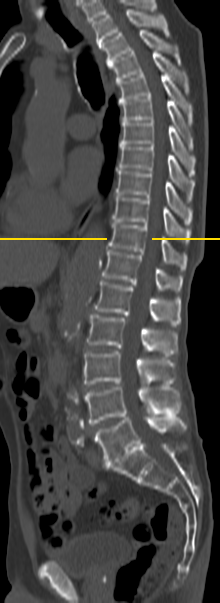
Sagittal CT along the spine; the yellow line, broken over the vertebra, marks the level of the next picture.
The line runs through the body of T11.
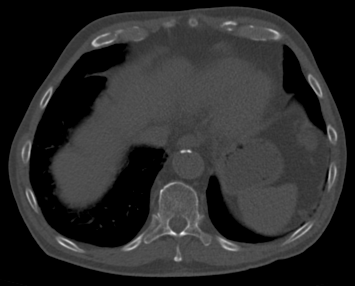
Axial CT, bone window.
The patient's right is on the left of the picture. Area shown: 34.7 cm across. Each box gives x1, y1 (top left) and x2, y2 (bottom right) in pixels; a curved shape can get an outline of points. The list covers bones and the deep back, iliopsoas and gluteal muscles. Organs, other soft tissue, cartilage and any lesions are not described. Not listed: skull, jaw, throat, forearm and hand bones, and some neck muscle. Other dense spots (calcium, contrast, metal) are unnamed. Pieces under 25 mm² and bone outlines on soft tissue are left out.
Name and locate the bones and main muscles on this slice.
| Structure | Location |
|---|---|
| part of T10 | x1=174 y1=250 x2=181 y2=261 |
| T11 | x1=145 y1=182 x2=210 y2=244 |
| left rib 7 | x1=308 y1=74 x2=321 y2=96 |
| left rib 8 | x1=328 y1=123 x2=336 y2=142 |
| left rib 9 | x1=328 y1=162 x2=336 y2=189 |
| left rib 10 | x1=283 y1=220 x2=314 y2=244 |
| left rib 11 | x1=215 y1=237 x2=241 y2=250 |
| right rib 7 | x1=40 y1=87 x2=51 y2=107 |
| right rib 8 | x1=21 y1=140 x2=30 y2=161 |
| right rib 9 | x1=26 y1=188 x2=36 y2=210 |
| right rib 10 | x1=55 y1=236 x2=84 y2=252 |
| right rib 11 | x1=122 y1=215 x2=156 y2=250 |
| left paraspinal muscles | x1=183 y1=240 x2=236 y2=263 |
| right paraspinal muscles | x1=126 y1=239 x2=173 y2=261 |